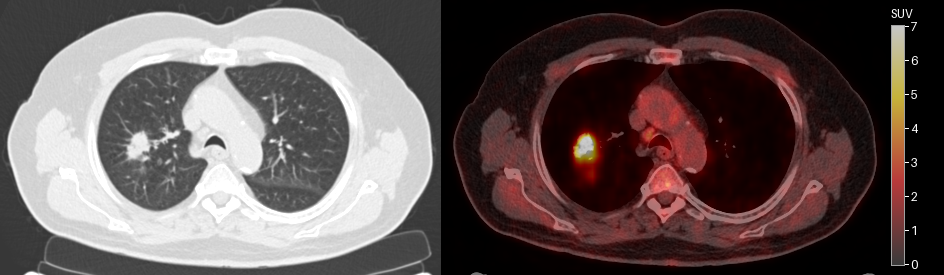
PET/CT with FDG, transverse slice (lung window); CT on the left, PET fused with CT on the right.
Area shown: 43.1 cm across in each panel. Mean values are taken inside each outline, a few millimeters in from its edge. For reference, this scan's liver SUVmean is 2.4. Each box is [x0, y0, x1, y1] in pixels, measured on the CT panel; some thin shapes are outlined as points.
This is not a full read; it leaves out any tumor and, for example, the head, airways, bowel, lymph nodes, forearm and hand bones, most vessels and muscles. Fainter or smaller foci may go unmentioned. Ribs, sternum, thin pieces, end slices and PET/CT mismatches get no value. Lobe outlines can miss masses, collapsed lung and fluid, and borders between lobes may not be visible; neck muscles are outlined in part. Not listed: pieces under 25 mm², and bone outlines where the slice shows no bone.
Thoracic level.
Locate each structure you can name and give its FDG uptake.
Anatomy and uptake:
- Lower lobe of the left lung: [244, 178, 325, 212]; mean SUV 0.6, well below the liver
- Upper lobe of the left lung: [226, 63, 349, 192]; mean SUV 0.4, well below the liver
- Upper lobe of the right lung: [98, 61, 217, 211]; mean SUV 0.5, well below the liver
- Aorta: [195, 87, 262, 171]; mean SUV 1.8, below the liver
- Left paraspinal muscles: [224, 213, 260, 234]; mean SUV 0.8
- Right paraspinal muscles: [178, 212, 214, 234]; mean SUV 0.9
- Left scapula: outline 367,180 374,182 376,187 370,192 363,193 344,214 324,223 316,235 296,236 300,231 312,229 343,212 354,201
- Right scapula: outline 61,168 70,168 75,172 78,190 88,202 110,217 126,223 131,230 110,228 109,219 79,196 76,183 61,176
- Sternum: [205, 48, 236, 64]
- Vertebrae (parts of two levels): [201, 164, 237, 194] and [204, 198, 214, 206] and [227, 198, 238, 206] and [203, 203, 238, 222] and [243, 209, 257, 219]; mean SUV 2.4
- Right ribs: [129, 55, 166, 71] and outline 92,124 95,154 101,174 120,203 113,199 101,185 93,169 89,152 and [191, 185, 204, 205]
- Left ribs: [272, 53, 303, 65] and outline 333,80 343,87 351,100 355,113 355,126 350,123 346,107 333,86 and outline 349,170 334,200 319,214 302,222 267,219 237,195 241,185 250,198 270,210 305,212 322,203
A focus of increased uptake lies in the right lung field, in or next to the upper lobe of the right lung, at [129, 133, 152, 162]; peak above the display maximum of SUV 7.